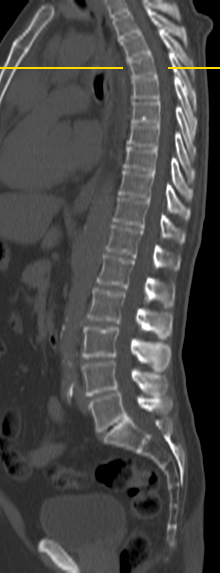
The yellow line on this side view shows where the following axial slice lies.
Level: T5.
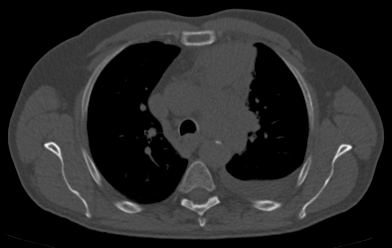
Axial CT, bone window.
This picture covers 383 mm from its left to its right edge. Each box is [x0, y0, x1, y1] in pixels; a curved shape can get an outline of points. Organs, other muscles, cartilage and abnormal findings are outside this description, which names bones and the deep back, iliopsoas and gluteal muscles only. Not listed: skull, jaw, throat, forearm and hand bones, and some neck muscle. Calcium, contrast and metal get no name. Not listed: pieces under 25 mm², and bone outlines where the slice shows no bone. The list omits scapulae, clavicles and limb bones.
| Structure | Location |
|---|---|
| part of T4 | [199, 219, 204, 225] |
| T5 vertebra | [180, 162, 215, 191] and [180, 197, 219, 214] |
| left 3rd rib | outline 282,57 296,69 306,85 312,103 312,127 304,92 |
| left 4th rib | [297, 157, 310, 185] |
| left 5th rib | [251, 200, 280, 210] |
| right 3rd rib | outline 122,46 124,47 119,53 114,54 113,58 103,65 96,75 90,89 86,111 82,116 83,92 87,88 90,78 97,66 111,54 111,51 115,52 |
| right 4th rib | [82, 149, 101, 185] |
| right 5th rib | [116, 202, 143, 213] |
| sternum | [182, 30, 214, 46] |
| left deep back muscles | [211, 208, 239, 224] |
| right deep back muscles | [165, 208, 193, 228] |